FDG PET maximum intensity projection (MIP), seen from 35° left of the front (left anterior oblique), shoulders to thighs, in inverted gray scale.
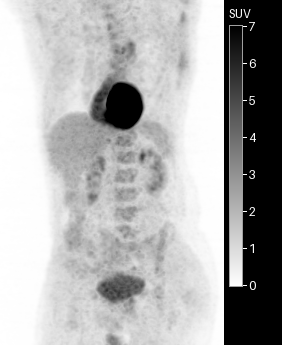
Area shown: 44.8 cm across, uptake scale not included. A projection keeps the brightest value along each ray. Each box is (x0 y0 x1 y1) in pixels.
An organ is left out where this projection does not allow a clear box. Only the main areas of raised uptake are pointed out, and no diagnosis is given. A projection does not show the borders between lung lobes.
From top to bottom:
Heart: (85 68 143 134); peak above the display maximum of SUV 7
Liver: (46 112 127 191); around SUV 2.4 as projected
Spleen: (131 119 173 164); around SUV 2.0 as projected
Left kidney: (131 145 172 197); SUV up to 5.3 here
Right kidney: (79 151 109 212); SUV up to 4.1 here
Bladder: (94 272 146 306); SUV up to 5.7 here
A focus of increased uptake lies in the chest, left of the midline, at (120 41 136 62); SUV up to 4.2 here. A focus of increased uptake lies in the chest, left of the midline, at (113 49 121 55); SUV up to 4.0 here.